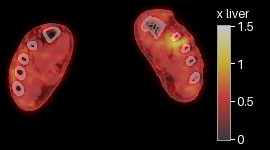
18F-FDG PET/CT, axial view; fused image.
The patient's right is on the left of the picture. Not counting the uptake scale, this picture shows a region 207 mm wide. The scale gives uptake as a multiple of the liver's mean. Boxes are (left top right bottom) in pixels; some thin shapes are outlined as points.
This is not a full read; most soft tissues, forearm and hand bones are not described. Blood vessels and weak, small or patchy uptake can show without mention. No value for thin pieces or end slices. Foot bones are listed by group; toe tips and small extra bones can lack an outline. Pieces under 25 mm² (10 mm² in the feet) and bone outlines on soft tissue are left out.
Ankle or foot level.
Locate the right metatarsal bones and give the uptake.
At (13 53 28 96) and (42 27 59 43) and (26 41 36 50); mean uptake 0.2 times the liver's.
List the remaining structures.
Left metatarsal bones: (142 16 165 37) and (182 44 194 66) and (189 71 199 84) and (172 33 181 41); mean uptake 0.2 times the liver's
There is a focus of increased uptake in the left ankle or foot, next to the left metatarsal bones (peak uptake 1.3 times the liver's mean), at (166 34 186 50). A blood vessel, other physiologic uptake, inflammation or a lesion can look like this.